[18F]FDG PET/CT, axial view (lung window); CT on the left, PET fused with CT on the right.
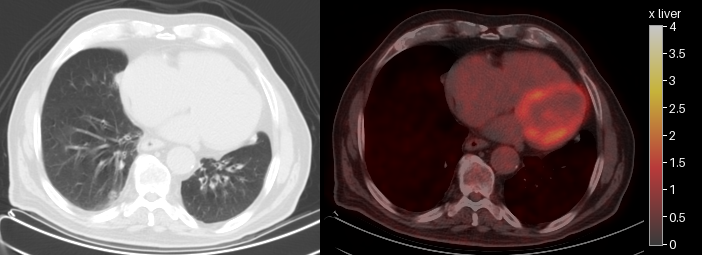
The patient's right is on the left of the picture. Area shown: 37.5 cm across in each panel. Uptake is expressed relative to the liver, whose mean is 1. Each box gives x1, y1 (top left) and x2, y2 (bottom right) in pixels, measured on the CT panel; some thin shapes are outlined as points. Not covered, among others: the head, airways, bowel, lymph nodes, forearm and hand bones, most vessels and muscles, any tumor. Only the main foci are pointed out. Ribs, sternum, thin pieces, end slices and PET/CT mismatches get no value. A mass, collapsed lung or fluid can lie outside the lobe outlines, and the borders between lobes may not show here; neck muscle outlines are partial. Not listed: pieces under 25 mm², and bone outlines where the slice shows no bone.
Thoracic level.
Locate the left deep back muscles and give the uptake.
At x1=155 y1=211 x2=183 y2=231; mean uptake 0.3 times the liver's.
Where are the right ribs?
Outline 76,38 80,41 81,48 58,65 52,67 57,58 and x1=34 y1=115 x2=40 y2=158 and outline 45,184 53,189 67,204 68,209 73,214 63,209 51,198 44,187 and x1=95 y1=208 x2=117 y2=221.
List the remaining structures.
Right middle lobe: x1=43 y1=47 x2=127 y2=109; mean uptake 0.2 times the liver's
Left lower lobe: x1=180 y1=145 x2=270 y2=223; mean uptake 0.3 times the liver's
Left atrium: x1=160 y1=114 x2=203 y2=140; mean uptake 0.6 times the liver's
Right deep back muscles: x1=115 y1=209 x2=146 y2=225; mean uptake 0.3 times the liver's
Aorta: x1=166 y1=146 x2=195 y2=173; mean uptake 0.6 times the liver's
Left ribs: outline 257,71 269,84 273,93 277,121 273,119 and x1=265 y1=158 x2=278 y2=193 and x1=177 y1=208 x2=195 y2=226 and outline 244,214 247,214 248,218 243,223 223,232 215,232 225,224
Right lower lobe: x1=41 y1=104 x2=142 y2=210; mean uptake 0.3 times the liver's
Myocardium: outline 225,80 247,83 259,95 261,110 254,128 244,139 229,147 216,148 208,145 204,138 224,138 240,130 252,114 252,96 241,89 229,88 199,99 190,107 188,98 204,87; mean uptake 1.3 times the liver's
Vertebrae (parts of two levels): x1=123 y1=161 x2=177 y2=219 and x1=149 y1=213 x2=153 y2=224; mean uptake 0.5 times the liver's
Left ventricle: x1=191 y1=89 x2=253 y2=138; mean uptake 1.0 times the liver's
Right atrium: x1=122 y1=55 x2=184 y2=123; mean uptake 0.6 times the liver's
Sternum: x1=158 y1=33 x2=173 y2=39
Right ventricle: x1=176 y1=52 x2=246 y2=97; mean uptake 0.7 times the liver's
Left upper lobe: x1=252 y1=131 x2=270 y2=150